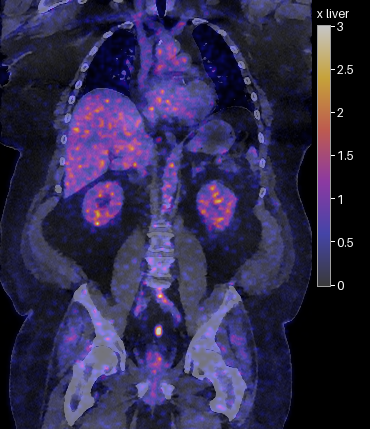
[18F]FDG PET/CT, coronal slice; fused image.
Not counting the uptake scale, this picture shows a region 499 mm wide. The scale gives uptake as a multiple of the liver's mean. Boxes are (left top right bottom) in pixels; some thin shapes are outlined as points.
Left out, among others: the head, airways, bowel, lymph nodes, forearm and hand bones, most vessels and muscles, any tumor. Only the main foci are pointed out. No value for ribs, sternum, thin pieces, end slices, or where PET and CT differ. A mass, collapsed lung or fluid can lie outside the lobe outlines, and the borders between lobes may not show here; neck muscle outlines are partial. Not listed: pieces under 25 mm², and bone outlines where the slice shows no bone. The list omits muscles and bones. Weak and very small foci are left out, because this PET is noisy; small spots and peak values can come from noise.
The plane lies in the middle of the trunk.
Anatomy and uptake:
Left adrenal gland: (192 161 203 177)
Right adrenal gland: (127 173 137 182)
Urinary bladder: (147 353 158 358)
Left kidney: (196 180 235 230); mean uptake 1.1 times the liver's
Right kidney: (81 180 122 225); mean uptake 1.1 times the liver's
Liver: (63 88 148 195) and (151 153 154 158); here 1.0 times the whole liver's mean
Left lower lobe: (215 86 249 110); mean uptake 0.1 times the liver's
Right lower lobe: (84 80 128 93)
Right middle lobe: (86 64 128 87); mean uptake 0.3 times the liver's
Left upper lobe: (193 23 243 94); mean uptake 0.3 times the liver's
Right upper lobe: (90 30 134 65); mean uptake 0.3 times the liver's
Pancreas: (220 161 239 172); mean uptake 0.4 times the liver's
Spleen: (246 146 257 169); mean uptake 0.6 times the liver's
Stomach: (187 119 234 153); mean uptake 0.4 times the liver's
Left thyroid lobe: (166 0 174 12)
Right thyroid lobe: (146 0 156 14); mean uptake 0.6 times the liver's
Myocardium: (180 78 213 123); mean uptake 0.4 times the liver's
Left atrium: (147 81 185 115); mean uptake 0.9 times the liver's
Right atrium: (144 106 154 114)
Left ventricle: (182 86 201 115); mean uptake 0.6 times the liver's
Aorta: (161 150 179 203) and (155 38 179 63) and (158 71 163 78); mean uptake 0.9 times the liver's
Left iliac vein: (157 291 180 320); mean uptake 1.2 times the liver's
Right iliac vein: (134 291 142 314)
Inferior vena cava: (133 138 154 174) and (144 111 157 122); mean uptake 0.8 times the liver's
Portal and splenic vein: (214 158 223 163) and (112 149 118 153)
Pulmonary artery: (163 54 189 69); mean uptake 0.9 times the liver's
On PET there is increased uptake at (213 193 217 197), (214 200 220 202) and (217 218 221 220), in or next to the left kidney (highest among them: peak uptake 2.6 times the liver's mean). Increased uptake in or close to the right kidney lies at (95 210 98 217) and (95 221 98 224); highest among them: peak above 3 times the liver's mean, the top of the scale.
There is also increased uptake at (155 326 160 334) (peak above 3 times the liver's mean, the top of the scale).